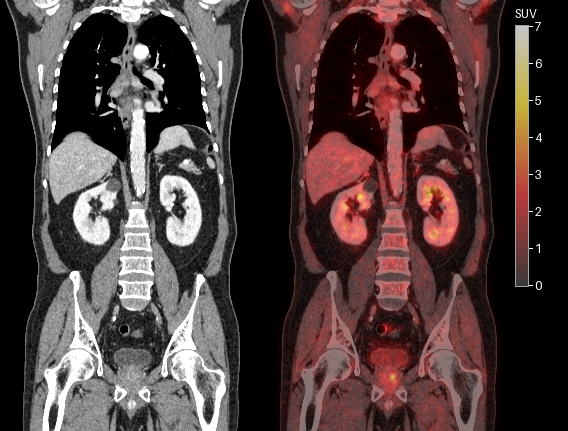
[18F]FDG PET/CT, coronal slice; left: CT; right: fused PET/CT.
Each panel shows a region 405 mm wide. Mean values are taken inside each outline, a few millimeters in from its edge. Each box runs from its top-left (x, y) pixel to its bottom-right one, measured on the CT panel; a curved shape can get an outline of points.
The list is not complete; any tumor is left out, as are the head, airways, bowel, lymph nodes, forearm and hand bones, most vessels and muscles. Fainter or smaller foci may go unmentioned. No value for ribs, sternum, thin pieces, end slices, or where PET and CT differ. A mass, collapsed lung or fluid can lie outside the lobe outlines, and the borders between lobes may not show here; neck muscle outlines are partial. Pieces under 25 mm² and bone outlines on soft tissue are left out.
The plane lies in the middle of the trunk.
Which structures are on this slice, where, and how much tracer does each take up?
Left adrenal gland at (155, 163) to (164, 170). Right adrenal gland at (104, 170) to (111, 178). Urinary bladder (113, 348) to (150, 366): peak SUV 2.4 in this picture. Left kidney (159, 175) to (200, 245): SUVmean about 2.5. The right kidney is at (73, 181) to (115, 244), SUVmean about 2.3. Liver (48, 132) to (116, 203): SUVmean about 1.9. The left lower lobe is at (146, 84) to (207, 150), SUVmean about 0.3. Right lower lobe (51, 79) to (125, 159): SUVmean about 0.4. Right middle lobe at outline (76, 89) (86, 90) (57, 105) (58, 95) (68, 93) (69, 91) (75, 91). Left upper lobe, (138, 16) to (200, 96), SUVmean about 0.3. The right upper lobe is at (58, 13) to (126, 94), SUVmean about 0.3. The pancreas is at (180, 162) to (198, 173), SUVmean about 1.4. Spleen (154, 125) to (193, 152) and (206, 157) to (214, 167): SUVmean about 1.6. The aorta is at (130, 99) to (145, 195) and (133, 44) to (147, 58), SUVmean about 1.6. Left iliac vein at (151, 302) to (161, 323). Right iliac vein at (114, 305) to (118, 309). Portal and splenic vein at (182, 159) to (188, 164). The pulmonary artery is at (145, 70) to (164, 87), SUVmean about 1.6. The left gluteus medius is at (199, 284) to (223, 364), SUVmean about 1.0. Right gluteus medius (37, 279) to (71, 366): SUVmean about 0.9. Left gluteus minimus, outline (196, 311) (200, 313) (200, 334) (203, 344) (214, 364) (209, 364) (194, 344) (192, 320), SUVmean about 1.0. Right gluteus minimus, outline (69, 305) (73, 307) (73, 332) (67, 346) (49, 362) (62, 336) (66, 310), SUVmean about 1.3. Left iliopsoas, (152, 241) to (193, 330), SUVmean about 0.8. Right iliopsoas (77, 239) to (120, 329): SUVmean about 0.7. Left ilium and acetabulum outline (197, 275) (202, 275) (204, 280) (193, 305) (191, 320) (190, 337) (195, 346) (193, 350) (195, 353) (182, 352) (170, 360) (165, 367) (167, 374) (164, 376) (161, 373) (161, 369) (166, 348) (180, 322) (187, 316) (194, 301): SUVmean about 1.0. Left pubic bone: (138, 386) to (149, 401). Right ilium and acetabulum outline (71, 271) (78, 271) (78, 291) (76, 292) (78, 306) (92, 331) (100, 355) (102, 367) (100, 375) (97, 373) (97, 365) (91, 362) (88, 356) (80, 352) (70, 351) (72, 349) (70, 345) (74, 338) (74, 295) (73, 283) (69, 277): SUVmean about 1.0. Right pubic bone at (114, 384) to (125, 401). Sacrum: (127, 307) to (134, 309). Left femur, (171, 350) to (225, 430), SUVmean about 0.5. The right femur is at (42, 349) to (93, 430), SUVmean about 0.5. Left humerus: (199, 0) to (220, 3). Right humerus, (33, 0) to (58, 8), SUVmean about 0.5. Left scapula: (218, 60) to (221, 85) and (199, 1) to (209, 8). Right scapula: (38, 64) to (42, 88) and (45, 3) to (58, 14). The vertebrae (parts of six levels) are at (121, 0) to (154, 4) and (119, 4) to (140, 20) and (126, 209) to (147, 225) and (121, 233) to (151, 250) and (119, 256) to (153, 274) and (118, 281) to (151, 298), SUVmean about 1.8. Right ribs: (91, 6) to (104, 12) and (110, 6) to (118, 11) and (74, 22) to (79, 28) and (63, 41) to (68, 48) and (58, 53) to (61, 60) and (55, 68) to (59, 75) and (53, 84) to (57, 92) and (52, 101) to (56, 110) and (51, 121) to (55, 132) and (48, 146) to (49, 154) and (43, 180) to (45, 187). The left ribs are at (143, 8) to (147, 12) and (161, 11) to (172, 15) and (180, 26) to (186, 32) and (191, 42) to (196, 49) and (196, 55) to (200, 63) and (201, 72) to (204, 79) and (201, 88) to (205, 94) and (202, 102) to (207, 112) and (206, 121) to (211, 131) and (213, 144) to (217, 150) and (219, 174) to (222, 182).
On PET there is increased uptake at (168, 186) to (173, 194), in or next to the left kidney (peak SUV 4.6 in this picture). On PET there is increased uptake at (101, 194) to (104, 198), in or next to the right kidney (peak SUV 4.6 in this picture).
There is a focus of increased uptake at the level of the lower neck, 16 cm right of the midline (peak SUV 2.9 in this picture), at (28, 4) to (32, 10).
There is increased uptake at (134, 375) to (136, 378) (peak SUV 4.5 in this picture).